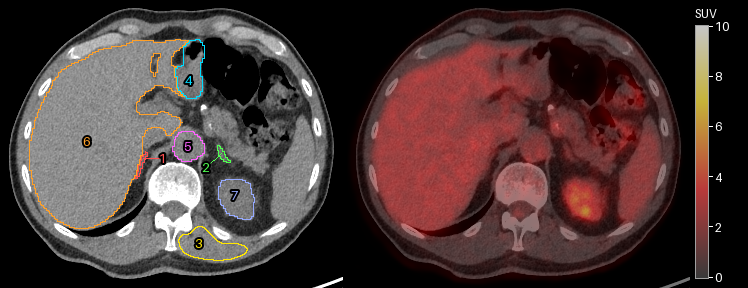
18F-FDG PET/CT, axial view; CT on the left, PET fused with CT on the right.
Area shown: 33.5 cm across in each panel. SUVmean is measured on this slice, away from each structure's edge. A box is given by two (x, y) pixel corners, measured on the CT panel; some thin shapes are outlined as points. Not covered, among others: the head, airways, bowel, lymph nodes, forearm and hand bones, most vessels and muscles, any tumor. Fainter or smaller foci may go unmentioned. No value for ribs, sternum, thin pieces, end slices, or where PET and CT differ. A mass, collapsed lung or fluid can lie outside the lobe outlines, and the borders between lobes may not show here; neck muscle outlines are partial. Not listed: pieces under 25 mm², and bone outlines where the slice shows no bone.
Level of the lung bases and upper abdomen.
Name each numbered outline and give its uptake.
1: right adrenal gland
2: left adrenal gland
3: left deep back muscles, SUVmean about 0.7
4: stomach, SUVmean about 1.2, below the liver
5: aorta, SUVmean about 2.1, below the liver
6: liver, SUVmean about 2.5
7: left kidney, SUVmean about 3.9, above the liver
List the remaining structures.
Right lower lobe: outline (145, 199) (136, 215) (113, 232) (102, 235) (81, 233) (111, 225) (130, 214)
Pancreas: outline (212, 108) (230, 112) (236, 123) (237, 139) (253, 146) (255, 154) (265, 152) (267, 167) (264, 171) (252, 170) (229, 155) (225, 139) (221, 138) (209, 118); SUVmean about 1.6, below the liver
Spleen: (271, 117)-(313, 218); SUVmean about 2.1, below the liver
Inferior vena cava: (143, 128)-(165, 147); SUVmean about 2.1, below the liver
Portal and splenic vein: (137, 102)-(164, 113)
Right deep back muscles: (90, 225)-(163, 260); SUVmean about 0.7
Vertebrae (parts of two levels): (149, 163)-(199, 209) and (155, 212)-(161, 225) and (183, 212)-(190, 229) and (157, 218)-(187, 250); SUVmean about 1.6
Right ribs: (68, 49)-(76, 57) and (39, 79)-(49, 95) and (25, 122)-(30, 137) and (22, 166)-(30, 189) and (116, 223)-(133, 236) and (55, 225)-(75, 237)
Left ribs: (277, 45)-(285, 54) and (302, 80)-(311, 95) and (314, 119)-(320, 135) and (309, 165)-(318, 188) and (263, 223)-(285, 236) and (213, 228)-(229, 239)
On PET there is increased uptake at (223, 186)-(243, 216), in or next to the left kidney (peak SUV 6.0 in this picture).